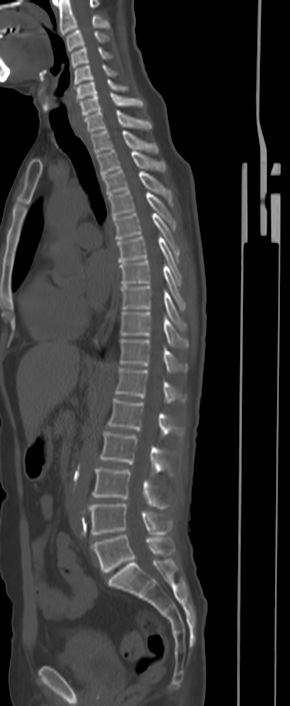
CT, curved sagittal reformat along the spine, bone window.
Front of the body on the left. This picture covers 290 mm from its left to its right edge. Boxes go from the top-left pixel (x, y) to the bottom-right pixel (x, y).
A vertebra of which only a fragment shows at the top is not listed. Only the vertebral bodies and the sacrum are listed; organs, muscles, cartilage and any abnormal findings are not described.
C2: (57, 0) to (76, 34) (cut by the top edge). The C3 vertebra is at (66, 33) to (82, 47). The C4 vertebra is at (71, 49) to (87, 63). C5: (75, 68) to (90, 79). The C6 vertebra is at (77, 84) to (94, 97). C7: (81, 99) to (99, 113). T1: (87, 113) to (104, 130). T2 at (92, 132) to (111, 150). The T3 vertebra is at (99, 152) to (119, 170). T4 at (104, 174) to (126, 191). T5 at (110, 193) to (133, 214). T6 at (115, 216) to (140, 238). T7 at (119, 239) to (146, 259). The T8 vertebra is at (122, 263) to (149, 283). T9 at (123, 286) to (149, 309). The T10 vertebra is at (120, 312) to (149, 334). T11 at (120, 340) to (149, 364). The T12 vertebra is at (118, 371) to (147, 395). The L1 vertebra is at (109, 401) to (141, 428). The L2 vertebra is at (103, 434) to (136, 461). The L3 vertebra is at (93, 469) to (129, 496). The L4 vertebra is at (92, 504) to (125, 534). L5 at (93, 536) to (133, 571). Sacrum and coccyx: (108, 558) to (195, 689).